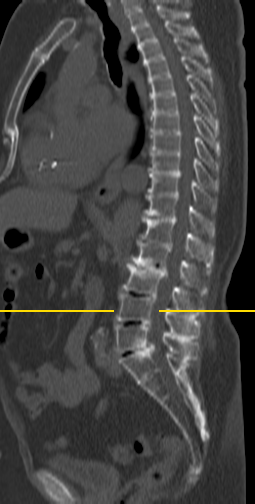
Sagittal CT along the spine; the yellow line, broken over the vertebra, marks the level of the next picture.
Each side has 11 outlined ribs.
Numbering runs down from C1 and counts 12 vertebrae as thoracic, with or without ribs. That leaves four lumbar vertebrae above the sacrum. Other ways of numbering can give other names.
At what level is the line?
The line runs through the body of L3.
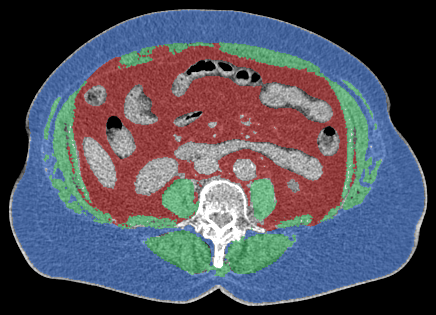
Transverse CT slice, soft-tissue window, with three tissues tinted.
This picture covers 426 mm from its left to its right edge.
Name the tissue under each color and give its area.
Green: skeletal muscle, 131 cm²
Blue: subcutaneous fat, 387 cm²
Red: visceral fat, 244 cm²